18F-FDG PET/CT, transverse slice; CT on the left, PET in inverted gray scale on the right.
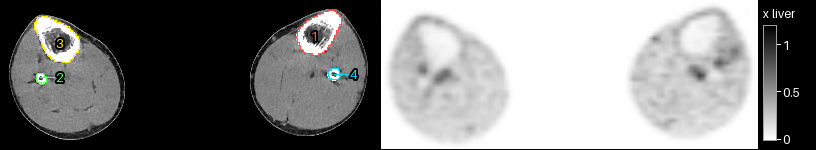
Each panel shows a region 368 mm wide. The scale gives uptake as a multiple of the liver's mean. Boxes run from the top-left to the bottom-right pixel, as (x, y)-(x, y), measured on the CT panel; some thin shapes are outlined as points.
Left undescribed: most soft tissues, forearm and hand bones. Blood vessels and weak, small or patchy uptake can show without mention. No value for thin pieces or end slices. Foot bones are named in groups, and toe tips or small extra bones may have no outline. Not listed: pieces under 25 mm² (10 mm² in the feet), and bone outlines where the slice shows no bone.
The slice passes through the lower legs.
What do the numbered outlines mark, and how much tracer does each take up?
1: left tibia, mean uptake 0.1 times the liver's
2: right fibula
3: right tibia, mean uptake 0.1 times the liver's
4: left fibula